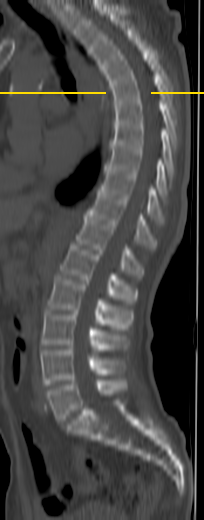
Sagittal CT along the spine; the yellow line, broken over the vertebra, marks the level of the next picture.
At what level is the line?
Level: T6.
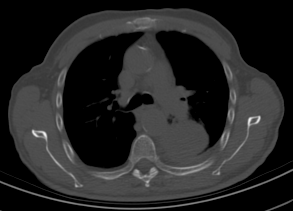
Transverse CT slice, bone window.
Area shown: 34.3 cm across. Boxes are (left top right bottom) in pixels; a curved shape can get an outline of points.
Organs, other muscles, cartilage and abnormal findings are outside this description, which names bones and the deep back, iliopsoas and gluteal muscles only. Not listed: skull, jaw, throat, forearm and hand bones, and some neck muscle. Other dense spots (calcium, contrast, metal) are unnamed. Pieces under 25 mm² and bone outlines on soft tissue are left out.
Labeled structures:
T6 vertebra: (131 135 155 162) and (133 170 157 183)
Part of T7: (150 168 155 172)
Left 3rd rib: (224 64 232 80)
Left 4th rib: (230 90 235 103)
Left 5th rib: (228 109 234 123)
Left 6th rib: (220 131 229 149)
Left 7th rib: outline 217,154 209,166 183,175 174,174 169,169 162,170 157,165 159,160 167,166 194,166
Right 3rd rib: (58 69 65 86)
Right 4th rib: (56 94 60 107)
Right 5th rib: (56 115 62 131)
Right 6th rib: (63 142 73 163)
Right 7th rib: outline 130,159 133,164 131,170 116,178 105,179 92,175 89,172 117,171 124,168
Sternum: (129 17 155 30)
Left scapula: outline 251,116 259,116 260,119 257,123 249,127 247,138 233,156 222,164 220,172 213,174 213,171 224,160 230,157 244,140 247,133 247,120
Right scapula: outline 32,130 43,130 46,132 49,151 74,176 81,186 75,186 73,178 48,153 45,141 33,135
Left deep back muscles: (152 175 176 187)
Right deep back muscles: (117 177 141 188)